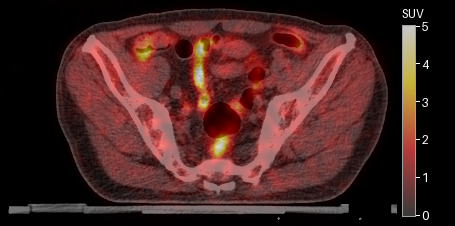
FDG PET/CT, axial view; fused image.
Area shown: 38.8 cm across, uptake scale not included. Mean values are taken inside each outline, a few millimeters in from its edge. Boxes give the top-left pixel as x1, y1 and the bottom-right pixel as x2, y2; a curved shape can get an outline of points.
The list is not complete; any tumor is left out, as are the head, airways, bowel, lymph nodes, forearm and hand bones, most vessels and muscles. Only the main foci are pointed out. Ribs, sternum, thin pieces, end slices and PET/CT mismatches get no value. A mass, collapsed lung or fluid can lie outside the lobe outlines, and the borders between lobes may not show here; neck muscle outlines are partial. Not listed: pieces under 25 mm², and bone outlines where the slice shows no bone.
Pelvic level.
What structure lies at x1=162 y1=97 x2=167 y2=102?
Right iliac artery.
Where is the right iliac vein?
At x1=171 y1=86 x2=181 y2=98.
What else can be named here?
Left iliac artery: x1=273 y1=51 x2=281 y2=58
Right gluteus minimus: outline 84,56 89,56 95,62 121,107 114,104 94,81 85,65; SUVmean 1.0
Sacrum: outline 268,108 264,145 269,162 255,184 234,175 233,187 229,190 221,188 217,192 205,187 203,176 184,181 167,167 168,137 162,125 162,112 169,117 178,158 187,168 195,168 208,160 227,160 236,166 252,162 259,153; SUVmean 1.1
Right gluteus medius: outline 74,63 86,69 101,95 140,136 140,147 136,150 120,148 77,104 68,84 68,68; SUVmean 1.0
Left iliac vein: x1=265 y1=76 x2=273 y2=87
Left iliopsoas: x1=270 y1=39 x2=337 y2=91; SUVmean 1.0
Right iliopsoas: x1=110 y1=42 x2=167 y2=96; SUVmean 1.0
Left ilium: outline 347,34 352,34 355,39 341,59 329,87 283,140 270,161 265,132 271,102 277,96 301,88 328,52 347,42; SUVmean 1.2
Left gluteus maximus: outline 353,126 358,128 357,139 343,164 332,175 272,192 265,190 262,183 268,174 323,153; SUVmean 0.8
Right gluteus maximus: outline 88,123 120,156 142,165 163,168 175,185 172,188 148,187 113,178 97,158 88,138; SUVmean 0.8
Right ilium: outline 90,36 112,52 127,81 137,92 155,100 163,108 160,119 167,137 167,155 163,162 154,155 130,112 117,98 93,54 84,50; SUVmean 1.4
Left gluteus minimus: outline 350,54 355,54 360,64 343,90 323,110 311,115 311,108 338,76 342,62; SUVmean 1.0
Left gluteus medius: outline 362,65 370,71 369,96 363,107 315,150 304,155 298,152 296,142 302,132 347,90; SUVmean 0.9
There is increased uptake outside the named organs at x1=195 y1=66 x2=202 y2=85 and x1=196 y1=44 x2=202 y2=56 (highest among them: peak above SUV 5, the top of the scale). Uptake is also increased at x1=216 y1=138 x2=223 y2=153 (peak above SUV 5, the top of the scale).